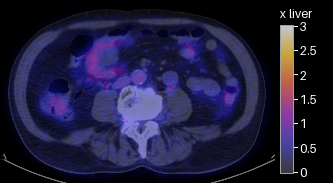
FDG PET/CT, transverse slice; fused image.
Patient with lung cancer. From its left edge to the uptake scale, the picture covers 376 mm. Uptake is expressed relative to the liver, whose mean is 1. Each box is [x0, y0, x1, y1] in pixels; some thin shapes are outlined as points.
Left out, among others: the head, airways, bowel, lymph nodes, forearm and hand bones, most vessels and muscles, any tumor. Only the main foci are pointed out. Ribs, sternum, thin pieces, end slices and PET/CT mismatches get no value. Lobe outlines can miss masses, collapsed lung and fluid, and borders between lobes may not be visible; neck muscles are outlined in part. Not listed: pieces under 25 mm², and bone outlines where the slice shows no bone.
The slice passes through the abdomen.
On this slice:
- Aorta: [130, 69, 146, 84]; about 0.8 x liver
- IVC: [113, 76, 129, 87]
- Left paraspinal muscles: [148, 133, 191, 164]; about 0.3 x liver
- Right paraspinal muscles: [91, 134, 136, 164]; about 0.3 x liver
- Left psoas muscle: [165, 89, 189, 120]; about 0.3 x liver
- Right psoas muscle: [92, 90, 115, 121]; about 0.3 x liver
- Vertebrae (parts of two levels): [118, 89, 160, 119] and [121, 119, 132, 132] and [146, 122, 159, 134] and outline 130,126 135,126 135,130 139,134 147,126 150,126 155,133 146,140 143,157 139,151 139,144 125,132; about 0.4 x liver